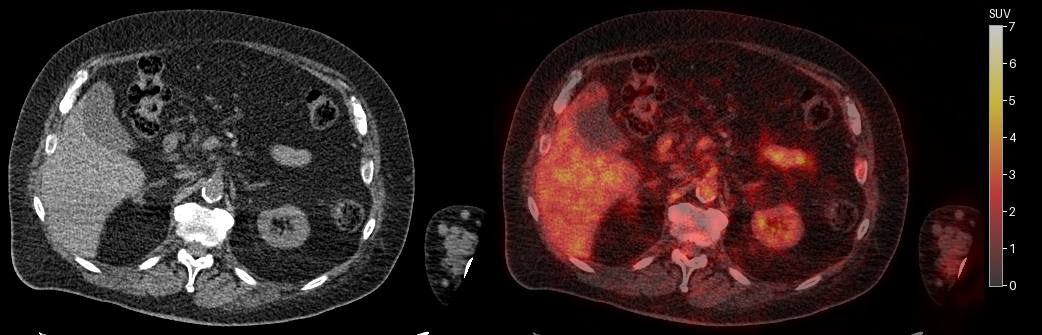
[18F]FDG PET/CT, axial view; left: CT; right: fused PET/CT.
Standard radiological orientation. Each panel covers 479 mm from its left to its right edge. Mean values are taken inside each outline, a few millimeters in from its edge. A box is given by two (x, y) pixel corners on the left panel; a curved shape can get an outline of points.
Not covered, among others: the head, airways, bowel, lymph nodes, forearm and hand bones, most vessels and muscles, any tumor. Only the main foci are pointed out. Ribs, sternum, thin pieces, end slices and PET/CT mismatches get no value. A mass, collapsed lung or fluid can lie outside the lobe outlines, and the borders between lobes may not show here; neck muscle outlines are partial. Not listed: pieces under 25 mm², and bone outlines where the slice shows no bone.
Abdomen.
| Structure | Location | Uptake |
|---|---|---|
| left adrenal gland | (246, 183)-(265, 189) | - |
| right adrenal gland | (152, 180)-(165, 185) | - |
| gallbladder | (82, 84)-(132, 149) | SUVmean 1.2, below the liver |
| left kidney | (256, 204)-(309, 246) | SUVmean 2.6, similar to the liver |
| right kidney | (133, 195)-(144, 205) | - |
| liver | (41, 98)-(144, 257) | SUVmean 2.8 |
| pancreas | (184, 126)-(209, 155) | SUVmean 1.3, below the liver |
| aorta | (202, 176)-(223, 202) | SUVmean 3.0, similar to the liver |
| inferior vena cava | (176, 170)-(192, 177) | - |
| portal and splenic vein | (204, 136)-(217, 148) | - |
| left deep back muscles | (198, 269)-(266, 308) | SUVmean 0.9 |
| right deep back muscles | (118, 264)-(185, 292) | SUVmean 0.8 |
| vertebrae (parts of two levels) | (177, 203)-(231, 245) and (178, 249)-(185, 262) and (182, 255)-(208, 291) and (207, 255)-(212, 266) | SUVmean 1.4 |
| right ribs | (59, 81)-(80, 111) and (45, 135)-(57, 151) and (35, 196)-(43, 220) and (75, 257)-(98, 271) and (139, 257)-(158, 268) | - |
| left ribs | (361, 161)-(372, 182) and (364, 218)-(374, 237) and (236, 269)-(255, 283) and (304, 275)-(326, 288) | - |